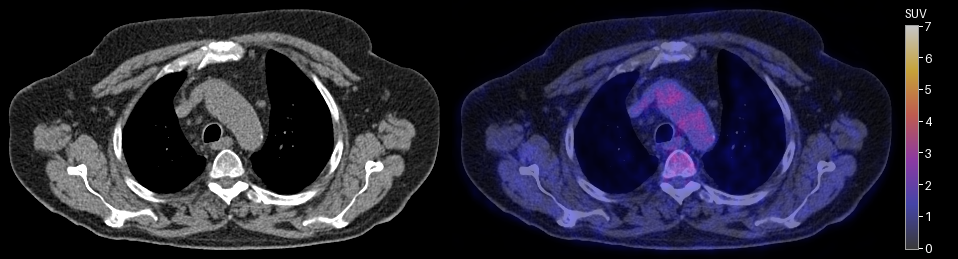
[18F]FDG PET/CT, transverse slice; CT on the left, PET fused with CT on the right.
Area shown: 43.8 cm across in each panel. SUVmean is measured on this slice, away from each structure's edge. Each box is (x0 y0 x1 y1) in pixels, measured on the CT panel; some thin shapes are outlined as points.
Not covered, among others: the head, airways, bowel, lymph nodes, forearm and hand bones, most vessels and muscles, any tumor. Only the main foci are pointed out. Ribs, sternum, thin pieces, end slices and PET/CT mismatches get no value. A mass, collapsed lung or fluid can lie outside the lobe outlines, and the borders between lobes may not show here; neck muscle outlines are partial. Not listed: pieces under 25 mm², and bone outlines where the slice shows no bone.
Thoracic level.
[{"structure": "left upper lobe", "location": "(252 51 331 191)", "uptake": "SUVmean about 0.5"}, {"structure": "right upper lobe", "location": "(123 74 203 191)", "uptake": "SUVmean about 0.5"}, {"structure": "aorta", "location": "(206 83 262 150)", "uptake": "SUVmean about 2.0"}, {"structure": "left deep back muscles", "location": "(232 197 266 219)", "uptake": "SUVmean about 0.8"}, {"structure": "right deep back muscles", "location": "(189 195 223 222)", "uptake": "SUVmean about 0.9"}, {"structure": "left scapula", "location": "outline 367,161 380,162 382,168 368,176 365,188 354,198 343,216 347,222 345,225 338,227 330,222 315,221 309,223 310,226 305,222 318,216 332,218 341,212 364,186"}, {"structure": "right scapula", "location": "outline 81,164 86,168 88,185 107,203 132,212 149,209 153,215 142,213 126,217 117,226 107,224 108,207 87,188 79,175 70,174 67,170", "uptake": "SUVmean about 1.2"}, {"structure": "sternum", "location": "(199 42 238 67)"}, {"structure": "vertebrae (parts of two levels)", "location": "(212 149 242 177) and (209 183 246 202) and (247 191 253 197)", "uptake": "SUVmean about 2.1"}, {"structure": "right ribs", "location": "(157 66 173 77) and (114 128 120 159) and (127 180 163 200)"}, {"structure": "left ribs", "location": "(314 77 337 120) and (329 141 342 173) and (254 187 314 204)"}]